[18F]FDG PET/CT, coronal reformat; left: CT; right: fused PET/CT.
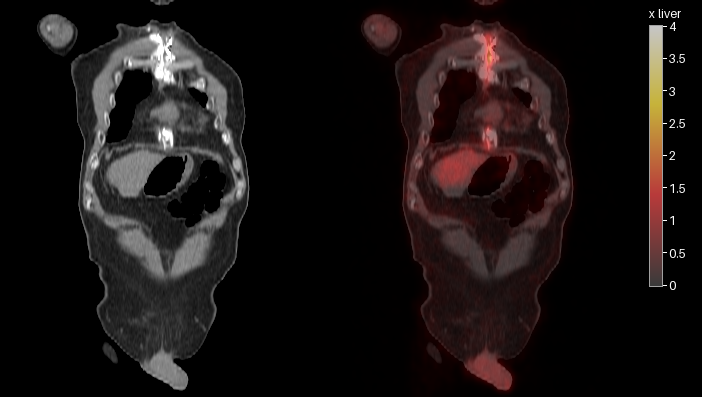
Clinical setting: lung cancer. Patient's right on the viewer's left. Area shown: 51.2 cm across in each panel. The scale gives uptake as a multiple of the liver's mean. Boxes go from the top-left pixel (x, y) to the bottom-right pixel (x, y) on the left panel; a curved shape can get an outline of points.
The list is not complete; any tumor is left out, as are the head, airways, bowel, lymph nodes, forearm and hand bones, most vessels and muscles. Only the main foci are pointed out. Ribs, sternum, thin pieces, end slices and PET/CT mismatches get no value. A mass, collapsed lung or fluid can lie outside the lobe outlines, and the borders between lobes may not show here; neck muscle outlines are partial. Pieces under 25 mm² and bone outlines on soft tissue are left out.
The plane lies in the front part of the trunk.
The liver is at (105, 150) to (164, 196), mean uptake on this slice 0.9 times the whole liver's mean. The middle lobe of the right lung is at (106, 91) to (147, 140), about 0.2 x liver. Upper lobe of the left lung: (191, 88) to (207, 105). The upper lobe of the right lung is at (116, 72) to (150, 96). The stomach with its contents is at (142, 153) to (192, 196), about 0.2 x liver. The right ventricle is at (156, 103) to (180, 121). The sternum is at (150, 34) to (173, 83) and (160, 128) to (170, 143). The right ribs are at (124, 59) to (129, 65) and (116, 72) to (121, 83) and (111, 94) to (115, 102) and (105, 116) to (109, 124) and (98, 131) to (104, 143) and (91, 153) to (96, 165). Left ribs: (202, 78) to (204, 83) and (208, 97) to (214, 108) and (223, 131) to (229, 143).
A focus of increased uptake lies in the chest, near the midline, next to the sternum, at (163, 34) to (165, 40); up to 1.6 x liver.